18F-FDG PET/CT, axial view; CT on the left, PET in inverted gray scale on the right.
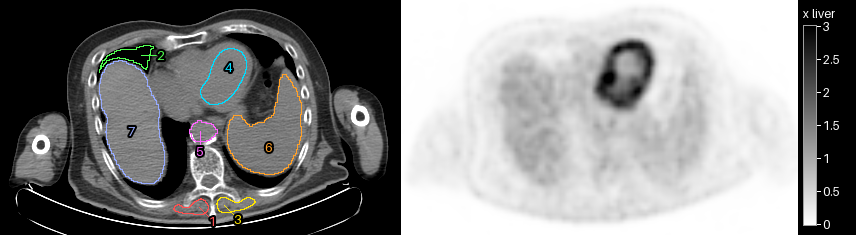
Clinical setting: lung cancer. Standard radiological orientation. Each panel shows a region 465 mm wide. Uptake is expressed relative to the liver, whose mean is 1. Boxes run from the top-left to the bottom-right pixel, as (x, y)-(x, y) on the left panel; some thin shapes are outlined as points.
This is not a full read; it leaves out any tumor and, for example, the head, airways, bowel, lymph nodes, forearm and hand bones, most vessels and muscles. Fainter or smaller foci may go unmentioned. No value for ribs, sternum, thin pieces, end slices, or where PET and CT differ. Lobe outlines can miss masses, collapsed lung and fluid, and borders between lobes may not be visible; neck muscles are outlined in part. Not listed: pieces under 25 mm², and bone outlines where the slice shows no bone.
Lower chest and upper abdomen.
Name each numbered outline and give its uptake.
1: right paraspinal muscles, about 0.4 x liver
2: middle lobe of the right lung
3: left paraspinal muscles, about 0.4 x liver
4: left ventricle, about 1.6 x liver
5: aorta, about 0.8 x liver
6: spleen, about 0.7 x liver
7: liver, here 0.9 times the whole liver's mean
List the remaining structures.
Lower lobe of the left lung: outline (224, 147) (237, 167) (247, 173) (273, 178) (288, 172) (276, 185) (252, 185) (238, 176) (224, 153)
Lower lobe of the right lung: outline (164, 119) (188, 124) (185, 171) (181, 181) (169, 194) (163, 198) (152, 198) (129, 185) (128, 181) (141, 186) (154, 186) (163, 180) (169, 164) (168, 146) (163, 133); about 0.4 x liver
Upper lobe of the left lung: (232, 33)-(282, 64) and (284, 53)-(295, 71)
Heart muscle: outline (226, 42) (245, 46) (252, 57) (253, 68) (243, 95) (231, 108) (222, 111) (211, 105) (227, 101) (242, 82) (247, 60) (241, 50) (227, 47) (218, 52) (199, 89) (201, 98) (192, 88) (207, 57) (216, 46); peak above the display maximum of 3 x liver
Right atrium: (149, 73)-(192, 118); about 0.7 x liver
Right ventricle: (166, 46)-(215, 90); about 0.8 x liver
IVC: (177, 113)-(188, 119)
Left humerus: (351, 106)-(368, 126); about 0.2 x liver
Right humerus: (32, 134)-(49, 154); about 0.2 x liver
Sternum: (172, 32)-(205, 47)
Vertebrae (parts of two levels): (184, 146)-(239, 205) and (210, 203)-(214, 215); about 0.7 x liver
Right ribs: (92, 52)-(103, 64) and (88, 73)-(95, 86) and (92, 97)-(98, 109) and (95, 118)-(101, 133) and (103, 151)-(117, 178) and (138, 200)-(166, 206)
Left ribs: (245, 26)-(264, 33) and (286, 45)-(296, 58) and (297, 67)-(303, 78) and (301, 86)-(308, 99) and (304, 110)-(310, 124) and (297, 143)-(307, 167) and (249, 188)-(281, 195)